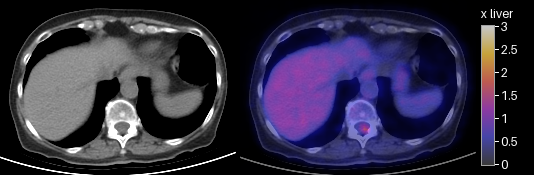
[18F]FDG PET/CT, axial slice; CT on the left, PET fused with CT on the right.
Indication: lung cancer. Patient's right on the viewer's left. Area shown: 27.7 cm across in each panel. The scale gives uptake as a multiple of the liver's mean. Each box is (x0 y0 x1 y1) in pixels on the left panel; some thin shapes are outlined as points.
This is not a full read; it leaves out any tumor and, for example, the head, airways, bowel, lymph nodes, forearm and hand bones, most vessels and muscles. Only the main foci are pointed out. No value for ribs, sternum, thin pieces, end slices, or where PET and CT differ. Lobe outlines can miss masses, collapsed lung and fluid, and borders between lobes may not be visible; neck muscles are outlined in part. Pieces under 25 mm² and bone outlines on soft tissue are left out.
Level of the lung bases and upper abdomen.
Liver, (24 39 127 139), mean uptake on this slice 1.0 times the whole liver's mean. Left lower lobe, outline 187,34 199,36 214,58 214,98 200,125 187,134 163,138 149,132 139,116 136,108 139,99 138,80 143,77 148,81 150,106 161,117 183,119 196,113 206,102 211,78 206,62 197,50 180,52 180,42, mean uptake 0.2 times the liver's. Right lower lobe outline 115,78 118,89 103,105 102,121 96,135 86,143 74,147 58,145 57,142 87,125 96,107 98,86 and (24 54 42 82): mean uptake 0.3 times the liver's. The right middle lobe is at (33 28 86 54). Spleen, (154 90 202 116), mean uptake 0.7 times the liver's. Stomach: (153 73 168 90). The right ventricle is at (141 45 151 51). Aorta, (120 80 138 98), mean uptake 0.6 times the liver's. The inferior vena cava is at (97 69 112 80). The left deep back muscles are at (127 137 162 154), mean uptake 0.4 times the liver's. Right deep back muscles, (85 140 118 156), mean uptake 0.4 times the liver's. Vertebrae (parts of two levels) (106 100 136 133) and (109 132 135 146): mean uptake 0.7 times the liver's. Right ribs: (37 32 49 41) and (24 54 30 63) and (18 82 21 96) and (26 120 38 137) and (66 148 80 152). Left ribs: (190 28 201 36) and (208 45 216 55) and (217 73 220 86) and (203 107 213 124) and (166 139 182 144).